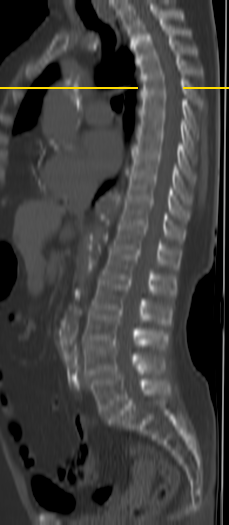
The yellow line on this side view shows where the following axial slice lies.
The slice is at T5.
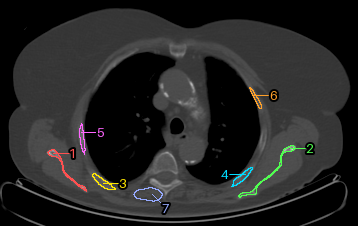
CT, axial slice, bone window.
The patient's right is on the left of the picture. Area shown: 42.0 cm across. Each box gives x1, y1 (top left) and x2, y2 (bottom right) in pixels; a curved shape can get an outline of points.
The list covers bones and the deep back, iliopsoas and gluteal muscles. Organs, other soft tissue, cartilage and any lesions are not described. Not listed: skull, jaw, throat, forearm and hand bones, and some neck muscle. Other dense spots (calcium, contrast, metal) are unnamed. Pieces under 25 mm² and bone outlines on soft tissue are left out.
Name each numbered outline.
1: right scapula
2: left scapula
3: right 5th rib
4: left 5th rib
5: right 4th rib
6: left 3rd rib
7: right deep back muscles
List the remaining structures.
T5 vertebra: x1=152 y1=152 x2=177 y2=174 and x1=149 y1=179 x2=181 y2=193
Left 4th rib: x1=259 y1=131 x2=265 y2=152
Right 3rd rib: x1=95 y1=49 x2=134 y2=87
Right 6th rib: x1=144 y1=170 x2=150 y2=178
Sternum: x1=169 y1=44 x2=185 y2=57
Left deep back muscles: x1=171 y1=187 x2=197 y2=200